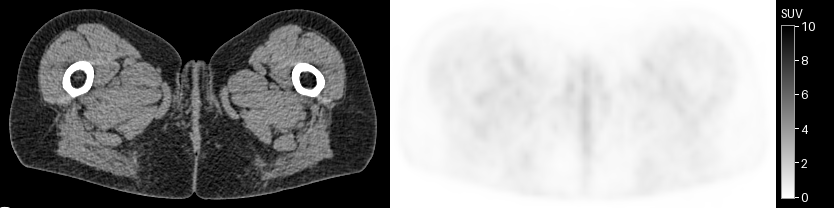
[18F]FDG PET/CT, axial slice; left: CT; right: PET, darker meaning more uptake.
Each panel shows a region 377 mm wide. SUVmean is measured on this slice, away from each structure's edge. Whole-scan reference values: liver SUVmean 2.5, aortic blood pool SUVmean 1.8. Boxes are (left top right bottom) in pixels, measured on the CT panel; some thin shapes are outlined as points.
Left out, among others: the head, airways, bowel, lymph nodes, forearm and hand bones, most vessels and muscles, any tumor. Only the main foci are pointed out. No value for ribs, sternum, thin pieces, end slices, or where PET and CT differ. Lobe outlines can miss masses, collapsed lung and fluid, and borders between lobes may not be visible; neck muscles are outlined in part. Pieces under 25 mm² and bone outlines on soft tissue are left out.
Upper thighs.
Outlined structures:
- Left gluteus maximus: (279 116 327 170); SUVmean 0.6
- Right gluteus maximus: (61 117 130 172); SUVmean 0.7
- Left femur: (292 62 324 96); SUVmean 0.5
- Right femur: (62 61 93 96); SUVmean 0.7